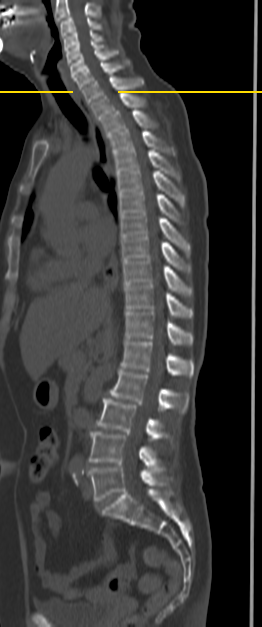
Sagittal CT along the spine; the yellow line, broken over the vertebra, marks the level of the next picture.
The slice is at T1.
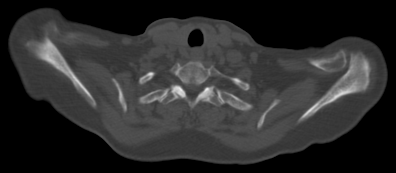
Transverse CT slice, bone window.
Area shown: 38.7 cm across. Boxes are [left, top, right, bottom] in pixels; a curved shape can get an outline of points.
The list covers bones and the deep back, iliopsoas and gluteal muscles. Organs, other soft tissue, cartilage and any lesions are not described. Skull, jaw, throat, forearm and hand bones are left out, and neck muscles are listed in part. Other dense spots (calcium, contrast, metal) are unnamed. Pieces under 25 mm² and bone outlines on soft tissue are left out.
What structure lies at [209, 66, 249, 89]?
Left 1st rib.
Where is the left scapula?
Outline 353,55 362,56 368,64 366,86 346,93 302,118 347,72 and [259, 111, 266, 124].
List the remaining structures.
T1 vertebra: [176, 62, 209, 83] and [193, 96, 201, 104]
Right 1st rib: [139, 71, 155, 83] and [171, 63, 178, 71]
Left clavicle: [311, 53, 345, 70]
Left 2nd rib: [216, 90, 250, 109]
Right deep back muscles: [159, 101, 186, 124]
Right 2nd rib: [139, 89, 168, 103]
Right scapula: outline 46,38 87,90 93,104 63,72 37,55 34,45 and [114, 83, 124, 105]
Left deep back muscles: [196, 104, 223, 127]
Part of T2: [198, 87, 221, 106] and [161, 85, 184, 103]